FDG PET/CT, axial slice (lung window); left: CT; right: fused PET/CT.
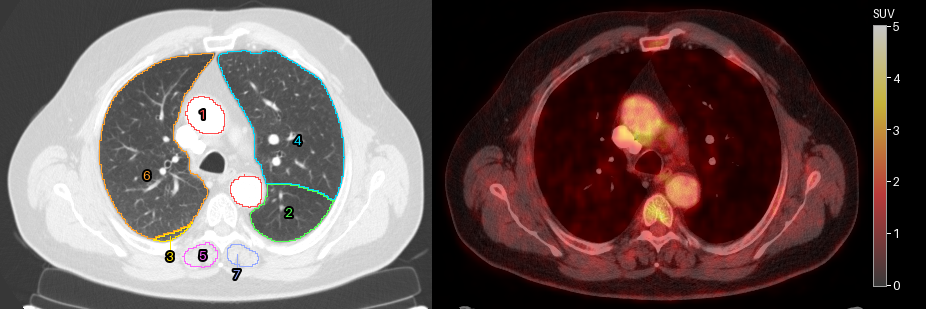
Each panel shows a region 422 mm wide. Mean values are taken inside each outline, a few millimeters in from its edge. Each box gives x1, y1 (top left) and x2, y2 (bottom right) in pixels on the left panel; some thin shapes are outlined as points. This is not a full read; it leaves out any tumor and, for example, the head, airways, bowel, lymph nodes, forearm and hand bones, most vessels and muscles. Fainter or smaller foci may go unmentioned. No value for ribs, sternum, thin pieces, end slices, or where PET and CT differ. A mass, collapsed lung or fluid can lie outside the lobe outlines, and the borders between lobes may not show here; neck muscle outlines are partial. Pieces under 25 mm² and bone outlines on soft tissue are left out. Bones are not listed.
Chest.
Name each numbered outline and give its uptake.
1: aorta, SUVmean 2.4
2: left lower lobe, SUVmean 0.6
3: right lower lobe
4: left upper lobe, SUVmean 0.6
5: right deep back muscles, SUVmean 1.0
6: right upper lobe, SUVmean 0.6
7: left deep back muscles, SUVmean 1.0